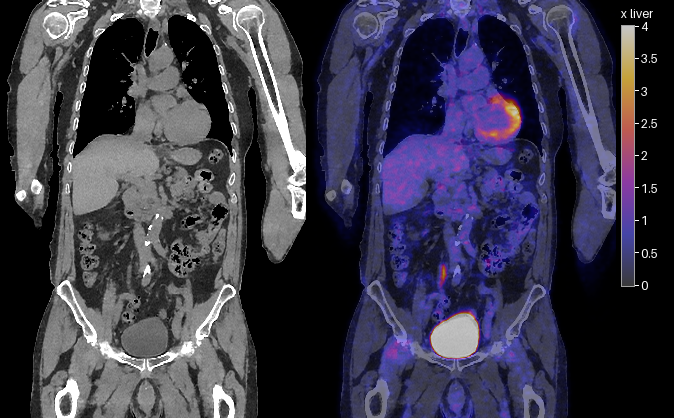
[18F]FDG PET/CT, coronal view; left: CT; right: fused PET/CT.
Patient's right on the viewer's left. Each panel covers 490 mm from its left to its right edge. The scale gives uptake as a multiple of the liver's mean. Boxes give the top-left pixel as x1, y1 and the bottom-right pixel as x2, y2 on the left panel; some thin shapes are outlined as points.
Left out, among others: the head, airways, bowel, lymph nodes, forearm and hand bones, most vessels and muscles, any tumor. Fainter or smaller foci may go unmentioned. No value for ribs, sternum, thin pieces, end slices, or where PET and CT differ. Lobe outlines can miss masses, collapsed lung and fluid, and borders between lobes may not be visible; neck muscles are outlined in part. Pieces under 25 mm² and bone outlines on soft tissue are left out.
The plane lies in the middle of the trunk.
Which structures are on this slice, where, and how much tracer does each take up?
Anatomy and uptake:
Urinary bladder: x1=121 y1=318 x2=166 y2=354; peak above 4 times the liver's mean, the top of the scale
Right kidney: x1=100 y1=234 x2=108 y2=238
Liver: x1=72 y1=134 x2=158 y2=214; here 1.0 times the whole liver's mean
Left lower lobe: outline 208,134 215,134 222,136 223,138 230,139 230,152 228,145 223,140 217,137 208,137
Right lower lobe: outline 126,125 129,125 119,133 98,133 90,138 78,152 73,154 76,138 82,138 95,131
Right middle lobe: x1=76 y1=91 x2=134 y2=137; mean uptake 0.2 times the liver's
Left upper lobe: x1=169 y1=14 x2=231 y2=138; mean uptake 0.2 times the liver's
Right upper lobe: x1=83 y1=18 x2=142 y2=95; mean uptake 0.2 times the liver's
Pancreas: x1=134 y1=181 x2=155 y2=208 and x1=173 y1=168 x2=187 y2=179; mean uptake 0.7 times the liver's
Stomach: x1=169 y1=146 x2=201 y2=163; mean uptake 0.8 times the liver's
Myocardium: outline 186,99 193,99 205,106 210,118 208,132 202,139 193,143 173,142 164,134 164,125 173,136 187,139 199,133 204,123 204,115 196,105 182,104; mean uptake 2.1 times the liver's
Left atrium: x1=164 y1=105 x2=178 y2=123 and x1=152 y1=99 x2=157 y2=104
Right atrium: x1=135 y1=104 x2=158 y2=132; mean uptake 1.0 times the liver's
Left ventricle: x1=166 y1=105 x2=203 y2=138; mean uptake 1.4 times the liver's
Aorta: x1=150 y1=48 x2=172 y2=69 and x1=148 y1=217 x2=161 y2=238; mean uptake 0.9 times the liver's
Left iliac artery: x1=168 y1=284 x2=181 y2=293 and x1=177 y1=307 x2=183 y2=324
Left common iliac artery: x1=152 y1=238 x2=164 y2=256; mean uptake 1.1 times the liver's
Right iliac artery: x1=142 y1=264 x2=150 y2=286 and x1=119 y1=293 x2=132 y2=298; mean uptake 0.8 times the liver's
Right common iliac artery: x1=145 y1=238 x2=152 y2=247
Left iliac vein: x1=172 y1=314 x2=180 y2=338; mean uptake 0.8 times the liver's
Left common iliac vein: x1=149 y1=254 x2=156 y2=266
Right iliac vein: x1=112 y1=302 x2=122 y2=327
Right common iliac vein: x1=140 y1=250 x2=147 y2=271
Inferior vena cava: x1=130 y1=126 x2=150 y2=144 and x1=133 y1=223 x2=144 y2=246; mean uptake 1.0 times the liver's
Portal and splenic vein: x1=117 y1=171 x2=153 y2=184 and x1=165 y1=175 x2=172 y2=182; mean uptake 0.9 times the liver's
Pulmonary artery: x1=147 y1=66 x2=177 y2=88; mean uptake 0.9 times the liver's
Left gluteus medius: x1=225 y1=305 x2=243 y2=347; mean uptake 0.3 times the liver's
Right gluteus medius: x1=43 y1=308 x2=61 y2=361; mean uptake 0.3 times the liver's
Left gluteus minimus: x1=215 y1=307 x2=230 y2=351; mean uptake 0.2 times the liver's
Right gluteus minimus: x1=60 y1=302 x2=76 y2=354; mean uptake 0.2 times the liver's
Left iliopsoas: x1=181 y1=289 x2=216 y2=338 and x1=199 y1=365 x2=213 y2=399; mean uptake 0.3 times the liver's
Right iliopsoas: x1=75 y1=289 x2=114 y2=339 and x1=79 y1=367 x2=88 y2=394; mean uptake 0.3 times the liver's
Left ilium: outline 224,284 231,284 234,288 234,293 221,305 217,316 210,325 207,336 198,339 196,330 211,312; mean uptake 0.3 times the liver's
Left hip bone: outline 184,340 190,340 191,342 193,348 190,354 177,354 169,361 162,362 153,367 150,372 148,371 146,366 147,358 157,357 166,352 179,352; mean uptake 0.3 times the liver's
Right hip bone: outline 62,280 68,280 75,302 78,303 87,321 92,325 97,341 102,342 105,340 115,352 124,352 131,357 143,359 141,371 127,362 105,357 87,341 81,325 76,321 73,310 57,292 58,284; mean uptake 0.3 times the liver's
Left clavicle: x1=209 y1=0 x2=226 y2=3
Right clavicle: x1=64 y1=0 x2=88 y2=5
Left femur: x1=213 y1=382 x2=233 y2=417; mean uptake 0.2 times the liver's
Right femur: x1=54 y1=377 x2=78 y2=417; mean uptake 0.2 times the liver's
Left humerus: outline 246,3 255,3 262,10 263,22 260,26 262,43 271,66 271,72 274,74 290,137 293,144 305,156 305,182 301,185 288,183 286,179 293,173 293,168 272,114 263,87 263,81 258,73 249,36 236,23 237,11; mean uptake 0.2 times the liver's
Right humerus: x1=43 y1=10 x2=67 y2=38 and x1=32 y1=179 x2=40 y2=193; mean uptake 0.2 times the liver's
Left scapula: x1=218 y1=1 x2=237 y2=28; mean uptake 0.3 times the liver's
Right scapula: x1=64 y1=6 x2=86 y2=37 and x1=48 y1=0 x2=63 y2=7; mean uptake 0.3 times the liver's
Vertebrae (parts of two levels): x1=128 y1=0 x2=134 y2=2 and x1=139 y1=0 x2=160 y2=9 and x1=144 y1=10 x2=157 y2=17; mean uptake 0.9 times the liver's
Right ribs: x1=111 y1=13 x2=122 y2=20 and x1=95 y1=29 x2=104 y2=37 and x1=87 y1=46 x2=92 y2=57 and x1=83 y1=65 x2=88 y2=75 and x1=79 y1=83 x2=85 y2=92 and x1=76 y1=101 x2=80 y2=110 and x1=73 y1=118 x2=78 y2=129 and x1=69 y1=141 x2=74 y2=153 and x1=67 y1=163 x2=70 y2=172 and x1=65 y1=184 x2=68 y2=192
Left ribs: x1=187 y1=14 x2=194 y2=20 and x1=200 y1=25 x2=210 y2=34 and x1=213 y1=45 x2=219 y2=54 and x1=218 y1=65 x2=223 y2=74 and x1=222 y1=84 x2=227 y2=93 and x1=227 y1=103 x2=232 y2=112 and x1=230 y1=123 x2=235 y2=134 and x1=232 y1=149 x2=235 y2=162 and x1=228 y1=174 x2=234 y2=184 and x1=233 y1=194 x2=235 y2=199
There is increased uptake outside the named organs at x1=131 y1=265 x2=135 y2=281 (peak uptake 3.3 times the liver's mean).